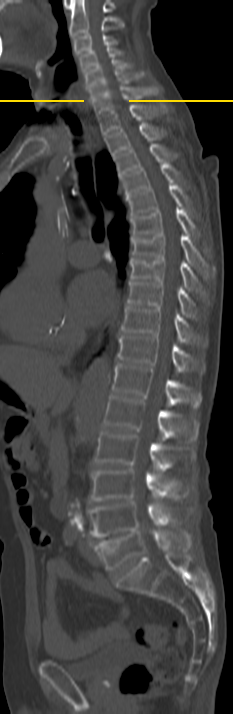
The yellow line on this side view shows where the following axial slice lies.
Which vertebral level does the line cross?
The line crosses the C7 vertebral body.
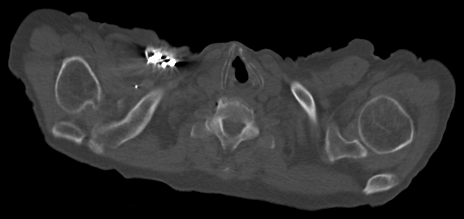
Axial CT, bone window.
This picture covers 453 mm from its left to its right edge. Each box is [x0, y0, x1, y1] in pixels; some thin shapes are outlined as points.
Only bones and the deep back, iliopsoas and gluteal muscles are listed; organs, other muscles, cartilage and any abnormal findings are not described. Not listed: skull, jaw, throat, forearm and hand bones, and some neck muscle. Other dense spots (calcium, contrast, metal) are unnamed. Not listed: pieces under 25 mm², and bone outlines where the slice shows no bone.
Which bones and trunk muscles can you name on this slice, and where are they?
Structures:
- C7 vertebra: [195, 99, 259, 149]
- Part of T1: [191, 124, 207, 137] and [258, 136, 273, 148]
- Left clavicle: [290, 81, 316, 126]
- Right clavicle: outline 158,87 164,88 163,95 138,133 116,145 105,143 101,152 90,147 96,122 107,123 122,118 149,91
- Left humerus: [358, 94, 413, 154]
- Right humerus: [54, 55, 102, 119]
- Left scapula: [324, 128, 371, 162] and [364, 173, 396, 194]
- Right scapula: [52, 118, 84, 144]
- Left deep back muscles: [235, 142, 262, 174]
- Right deep back muscles: [192, 138, 219, 166]